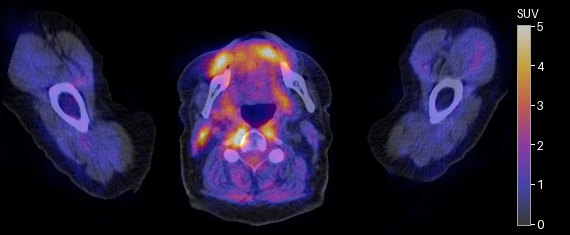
FDG PET/CT, transverse slice; fused image.
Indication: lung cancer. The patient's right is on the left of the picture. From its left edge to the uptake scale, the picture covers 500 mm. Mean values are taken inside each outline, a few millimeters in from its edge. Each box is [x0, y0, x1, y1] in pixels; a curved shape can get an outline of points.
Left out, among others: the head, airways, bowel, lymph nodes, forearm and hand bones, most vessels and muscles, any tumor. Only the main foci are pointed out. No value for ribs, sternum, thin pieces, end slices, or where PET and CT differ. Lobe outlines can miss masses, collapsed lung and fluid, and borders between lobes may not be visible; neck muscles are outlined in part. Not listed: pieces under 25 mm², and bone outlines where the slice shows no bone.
Level of the middle cervical spine.
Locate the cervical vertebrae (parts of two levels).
At [241, 129, 265, 149] and [275, 138, 282, 145] and [223, 141, 230, 145] and [224, 149, 237, 155] and [271, 149, 282, 155] and [224, 153, 237, 162] and [269, 155, 282, 162].
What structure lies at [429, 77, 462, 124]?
Left humerus, SUVmean 0.7.
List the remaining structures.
Right humerus: [49, 82, 88, 132]; SUVmean 1.1
There is a focus of increased uptake at the level of the middle of the neck, right of the midline, next to the spine (peak above SUV 5, the top of the scale), at [226, 122, 248, 148]. An area of increased uptake lies at the level of the middle of the neck, over 4 cm in front of the spine, near the midline, covering [208, 44, 289, 77]; peak above SUV 5, the top of the scale. There is a focus of increased uptake at the level of the middle of the neck, far right of the midline (peak above SUV 5, the top of the scale), at [196, 127, 209, 146]. There is a focus of increased uptake at the level of the middle of the neck, left of the midline, next to the spine (peak SUV 4.8 in this picture), at [261, 121, 275, 140]. There is a focus of increased uptake at the level of the middle of the neck, left of the midline, in front of the spine (peak SUV 4.0 in this picture), at [273, 87, 289, 108]. There is a focus of increased uptake at the level of the middle of the neck, right of the midline, in front of the spine (peak SUV 3.7 in this picture), at [223, 96, 234, 115]. At the edge of a vertebra, degenerative change or muscle can take up FDG; infection, inflammation or a tumor can look the same.